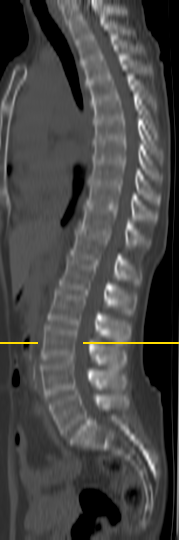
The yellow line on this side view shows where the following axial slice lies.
The line runs through the body of L3.
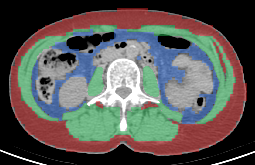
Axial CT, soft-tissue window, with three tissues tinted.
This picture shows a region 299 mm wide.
Body composition at L3:
Blue: visceral fat, 54 cm²
Red: subcutaneous fat, 115 cm²
Green: skeletal muscle, 101 cm²